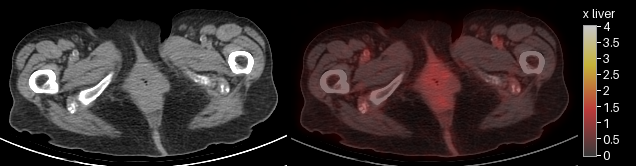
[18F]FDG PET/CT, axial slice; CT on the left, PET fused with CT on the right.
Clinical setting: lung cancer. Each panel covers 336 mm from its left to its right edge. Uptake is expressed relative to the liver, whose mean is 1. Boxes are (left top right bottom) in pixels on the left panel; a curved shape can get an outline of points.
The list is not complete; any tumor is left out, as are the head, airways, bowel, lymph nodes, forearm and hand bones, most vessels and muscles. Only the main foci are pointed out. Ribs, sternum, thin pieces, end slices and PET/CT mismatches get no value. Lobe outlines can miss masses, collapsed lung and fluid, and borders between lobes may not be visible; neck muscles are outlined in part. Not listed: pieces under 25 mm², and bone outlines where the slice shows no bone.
Pelvic level.
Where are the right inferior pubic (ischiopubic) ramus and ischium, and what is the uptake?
Outline 111,73 109,82 93,100 87,104 82,104 79,101 78,96 82,91 96,86; mean uptake 0.4 times the liver's.
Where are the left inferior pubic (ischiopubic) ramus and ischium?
At (193 75 209 84).
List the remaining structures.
Right femur: (29 69 57 93); mean uptake 0.3 times the liver's
Left gluteus maximus: (194 86 243 127); mean uptake 0.2 times the liver's
Right gluteus maximus: (42 103 115 135); mean uptake 0.3 times the liver's
Left femur: (228 51 253 73); mean uptake 0.3 times the liver's